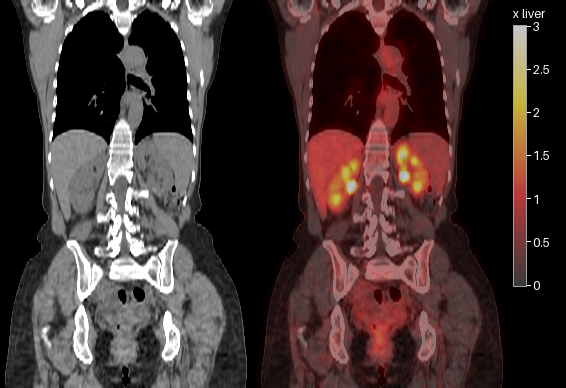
[18F]FDG PET/CT, coronal slice; CT on the left, PET fused with CT on the right.
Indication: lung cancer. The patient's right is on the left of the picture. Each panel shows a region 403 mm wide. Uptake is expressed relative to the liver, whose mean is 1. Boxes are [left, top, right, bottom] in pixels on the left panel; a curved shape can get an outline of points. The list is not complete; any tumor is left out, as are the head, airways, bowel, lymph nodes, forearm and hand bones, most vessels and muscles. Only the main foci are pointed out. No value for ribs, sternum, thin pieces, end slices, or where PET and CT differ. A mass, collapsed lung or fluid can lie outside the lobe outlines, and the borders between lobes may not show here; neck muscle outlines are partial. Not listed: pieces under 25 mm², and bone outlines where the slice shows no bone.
The plane lies in the middle of the trunk.
Outlined structures:
Left kidney: [138, 141, 171, 193]; mean uptake 1.7 times the liver's
Right kidney: [70, 160, 102, 212]; mean uptake 1.6 times the liver's
Liver: [52, 131, 105, 218]; mean uptake on this slice 1.0 times the whole liver's mean
Left lower lobe: [136, 78, 192, 143]; mean uptake 0.3 times the liver's
Right lower lobe: [53, 63, 124, 143]; mean uptake 0.3 times the liver's
Left upper lobe: [129, 9, 186, 83]; mean uptake 0.2 times the liver's
Right upper lobe: [57, 13, 122, 87]; mean uptake 0.2 times the liver's
Spleen: [152, 135, 192, 193]; mean uptake 0.7 times the liver's
Aorta: [127, 97, 143, 127] and [127, 47, 145, 65]; mean uptake 0.7 times the liver's
Pulmonary artery: [137, 69, 150, 83]
Left deep back muscles: [138, 216, 148, 224]
Left gluteus maximus: [188, 275, 222, 387]; mean uptake 0.2 times the liver's
Right gluteus maximus: [34, 291, 44, 315]
Left gluteus medius: [174, 247, 193, 299]; mean uptake 0.2 times the liver's
Right gluteus medius: [39, 247, 74, 318]; mean uptake 0.2 times the liver's
Right psoas: [98, 178, 105, 209]
Left ilium: [159, 241, 177, 293]; mean uptake 0.6 times the liver's
Left hip bone: [162, 310, 178, 362]; mean uptake 0.4 times the liver's
Right hip bone: [73, 304, 91, 362]; mean uptake 0.5 times the liver's
Right ilium: [67, 241, 91, 299]; mean uptake 0.6 times the liver's
Sacrum: [110, 257, 159, 287] and [92, 266, 101, 287]; mean uptake 0.6 times the liver's
Left clavicle: [163, 0, 169, 8]
Right clavicle: [76, 0, 83, 8]
Right femur: [42, 329, 50, 346]
Left humerus: [186, 0, 212, 18]; mean uptake 0.2 times the liver's
Right humerus: [32, 0, 58, 18]; mean uptake 0.2 times the liver's
Left scapula: [188, 16, 201, 27] and [172, 0, 178, 8] and [201, 72, 202, 83]
Right scapula: [45, 16, 53, 21]
Vertebrae (parts of 11 levels): outline 100,0 115,0 119,13 125,13 132,0 144,0 144,2 143,5 138,5 137,8 130,8 129,15 116,15 114,18 113,9 109,8 108,5 103,5 and [115, 16, 130, 30] and [121, 31, 125, 33] and [116, 122, 128, 130] and [110, 131, 132, 146] and [108, 150, 132, 168] and [108, 169, 132, 184] and [125, 188, 147, 212] and [106, 191, 115, 206] and outline 110,207 112,207 114,216 120,216 117,234 114,234 113,218 109,218 108,221 98,221 97,218 98,213 103,213 105,216 and [133, 207, 137, 215] and [124, 216, 135, 231] and outline 109,225 111,225 112,234 114,238 117,238 119,232 121,232 121,237 118,241 117,246 115,246 115,244 113,243 113,238 111,234 110,237 106,237 106,235 108,234 and [136, 225, 139, 231] and [126, 232, 137, 246] and [95, 241, 118, 256] and [130, 241, 156, 252] and [118, 260, 124, 262]; mean uptake 0.7 times the liver's
Right ribs: [83, 0, 100, 15] and [110, 13, 113, 21] and [65, 25, 72, 33] and [59, 47, 61, 52] and [55, 63, 58, 71] and [53, 78, 55, 87] and [53, 97, 56, 105] and [52, 113, 54, 121] and [49, 131, 52, 140] and [48, 153, 50, 162] and [51, 178, 52, 190]
Left ribs: [132, 13, 135, 21] and [171, 22, 176, 30] and [181, 41, 184, 49] and [185, 56, 187, 65] and [187, 72, 189, 83] and [187, 91, 189, 99] and [189, 106, 192, 118] and [192, 125, 194, 134] and [193, 147, 195, 155] and [192, 172, 194, 180] and [183, 197, 186, 206]
On PET there is increased uptake at [142, 147, 151, 162], [143, 166, 153, 180] and [158, 181, 164, 190], in or next to the left kidney (brightest of these: peak above 3 times the liver's mean, the top of the scale). On PET there is increased uptake at [77, 194, 83, 202], [87, 163, 99, 177] and [91, 181, 100, 193], in or next to the right kidney (highest among them: peak above 3 times the liver's mean, the top of the scale).